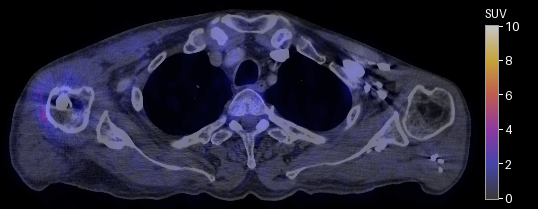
PET/CT with FDG, axial slice; PET fused with CT.
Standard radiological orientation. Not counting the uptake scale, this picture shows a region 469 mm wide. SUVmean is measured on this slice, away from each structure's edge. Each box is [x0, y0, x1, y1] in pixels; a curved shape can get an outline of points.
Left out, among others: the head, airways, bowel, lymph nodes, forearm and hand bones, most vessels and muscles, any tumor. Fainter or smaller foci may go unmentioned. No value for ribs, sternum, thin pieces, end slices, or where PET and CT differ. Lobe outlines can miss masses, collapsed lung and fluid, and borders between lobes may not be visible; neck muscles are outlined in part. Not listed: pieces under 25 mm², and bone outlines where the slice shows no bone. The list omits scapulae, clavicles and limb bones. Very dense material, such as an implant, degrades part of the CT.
Chest.
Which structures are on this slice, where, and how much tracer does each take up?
[{"structure": "left upper lobe", "location": "[266, 53, 351, 129]"}, {"structure": "right upper lobe", "location": "[144, 52, 231, 134]"}, {"structure": "left deep back muscles", "location": "[256, 136, 288, 165]"}, {"structure": "right deep back muscles", "location": "[212, 139, 243, 171]"}, {"structure": "sternum", "location": "[222, 15, 278, 32]"}, {"structure": "vertebrae (parts of two levels)", "location": "[229, 89, 266, 115] and [256, 119, 268, 126] and [230, 121, 241, 128] and outline 264,126 266,128 254,136 254,145 252,146 254,166 250,168 247,165 246,146 239,133 251,135 256,127 and [212, 129, 231, 145] and [269, 129, 288, 142]"}, {"structure": "right ribs", "location": "[184, 29, 205, 52] and [149, 52, 165, 71] and [132, 87, 141, 109] and outline 222,118 224,121 215,129 208,142 195,142 186,146 173,145 175,141 192,135"}, {"structure": "left ribs", "location": "[298, 38, 319, 63] and [332, 66, 353, 87] and [346, 106, 358, 128] and outline 270,107 278,118 322,136 325,140 320,143 303,138 290,141 287,133 267,117"}]
A focus of increased uptake lies at the level of the chest, 20 cm right of the midline, at [40, 106, 48, 123]; peak SUV 3.3 in this picture.